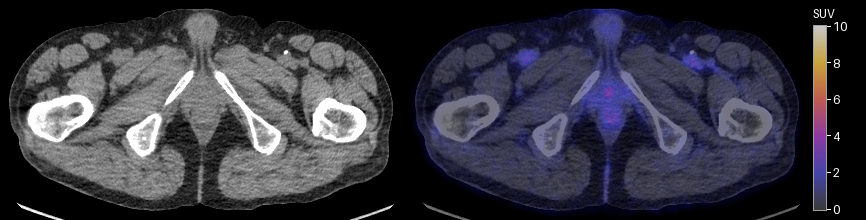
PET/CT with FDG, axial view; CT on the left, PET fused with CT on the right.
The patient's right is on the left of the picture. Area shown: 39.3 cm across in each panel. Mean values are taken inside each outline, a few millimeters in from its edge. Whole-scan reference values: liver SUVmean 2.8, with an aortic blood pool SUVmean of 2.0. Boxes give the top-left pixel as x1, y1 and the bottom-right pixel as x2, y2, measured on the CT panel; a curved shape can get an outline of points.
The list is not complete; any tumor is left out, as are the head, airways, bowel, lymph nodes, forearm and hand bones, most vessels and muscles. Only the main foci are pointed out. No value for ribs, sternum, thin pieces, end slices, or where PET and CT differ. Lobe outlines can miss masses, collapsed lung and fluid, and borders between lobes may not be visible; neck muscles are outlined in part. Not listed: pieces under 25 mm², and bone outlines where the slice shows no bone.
The slice passes through the pelvis.
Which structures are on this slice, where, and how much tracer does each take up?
| Structure | Location | Uptake |
|---|---|---|
| left gluteus maximus | x1=221 y1=149 x2=363 y2=197 | SUVmean about 0.4 |
| right gluteus maximus | x1=35 y1=143 x2=182 y2=197 | SUVmean about 0.5 |
| left iliopsoas | x1=304 y1=74 x2=329 y2=100 | SUVmean about 0.6 |
| right iliopsoas | x1=71 y1=64 x2=102 y2=92 | SUVmean about 0.6 |
| left inferior pubic (ischiopubic) ramus and ischium | outline 214,70 226,77 253,113 280,133 269,154 255,148 247,118 216,80 | SUVmean about 0.6 |
| right ischium | x1=127 y1=114 x2=160 y2=156 | SUVmean about 0.6 |
| right inferior pubic (ischiopubic) ramus | x1=166 y1=71 x2=192 y2=104 | - |
| left femur | x1=313 y1=98 x2=365 y2=142 | SUVmean about 0.3 |
| right femur | x1=28 y1=94 x2=93 y2=141 | SUVmean about 0.3 |